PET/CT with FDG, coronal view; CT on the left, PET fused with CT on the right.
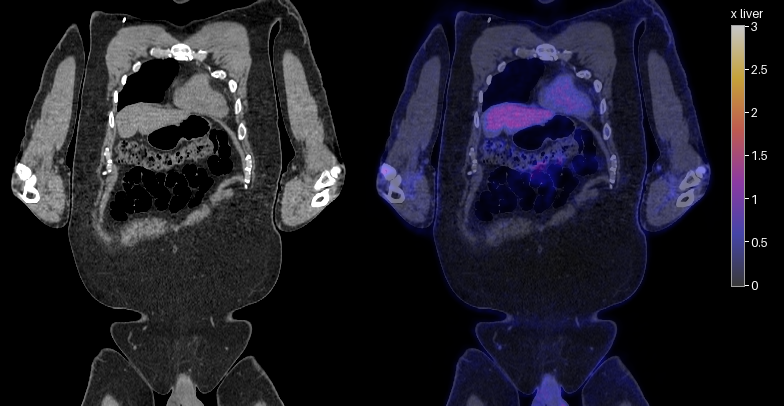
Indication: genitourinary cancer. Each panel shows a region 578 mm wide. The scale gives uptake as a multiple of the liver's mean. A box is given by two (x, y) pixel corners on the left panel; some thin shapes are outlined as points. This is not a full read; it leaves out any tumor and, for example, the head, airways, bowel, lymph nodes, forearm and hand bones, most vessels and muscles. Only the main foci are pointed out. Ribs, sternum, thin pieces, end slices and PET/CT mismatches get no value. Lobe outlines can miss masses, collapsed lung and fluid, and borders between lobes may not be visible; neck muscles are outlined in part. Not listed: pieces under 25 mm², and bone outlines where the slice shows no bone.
The plane lies in the front part of the trunk.
[{"structure": "liver", "location": "(116, 106)-(189, 138)", "uptake": "mean uptake on this slice 0.9 times the whole liver's mean"}, {"structure": "middle lobe of the right lung", "location": "(118, 70)-(175, 110)", "uptake": "about 0.2 x liver"}, {"structure": "upper lobe of the right lung", "location": "(143, 60)-(178, 72)"}, {"structure": "stomach with its contents", "location": "(147, 116)-(210, 150)", "uptake": "about 0.2 x liver"}, {"structure": "right ventricle", "location": "(174, 73)-(225, 116)", "uptake": "about 0.7 x liver"}, {"structure": "left humerus", "location": "(330, 167)-(338, 178)"}, {"structure": "right humerus", "location": "(16, 164)-(31, 181)", "uptake": "about 0.6 x liver"}, {"structure": "sternum", "location": "(170, 44)-(193, 59)"}, {"structure": "right ribs", "location": "(133, 62)-(140, 71) and (122, 75)-(126, 84) and (115, 91)-(117, 102) and (109, 113)-(113, 127)"}, {"structure": "left ribs", "location": "(216, 70)-(225, 78) and (229, 81)-(235, 91) and (235, 100)-(240, 113) and (239, 123)-(245, 138)"}]